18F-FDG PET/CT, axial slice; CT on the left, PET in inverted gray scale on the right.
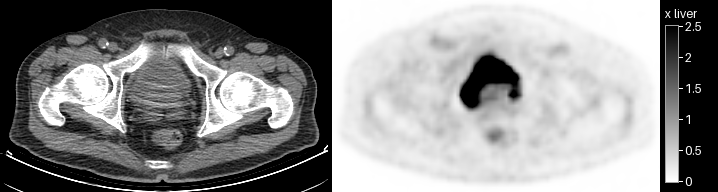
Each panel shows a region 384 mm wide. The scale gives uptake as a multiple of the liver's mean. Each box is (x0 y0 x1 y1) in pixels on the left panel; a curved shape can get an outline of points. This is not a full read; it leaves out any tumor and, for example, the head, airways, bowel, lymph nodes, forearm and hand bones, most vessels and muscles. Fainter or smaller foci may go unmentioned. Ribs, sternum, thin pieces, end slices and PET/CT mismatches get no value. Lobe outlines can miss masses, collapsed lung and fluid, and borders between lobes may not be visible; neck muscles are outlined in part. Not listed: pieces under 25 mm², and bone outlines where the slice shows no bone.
Pelvis.
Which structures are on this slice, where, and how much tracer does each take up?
Urinary bladder, (130 51 190 104), peak above 2.5 times the liver's mean, the top of the scale. Left femoral artery: (223 46 233 55). Right femoral artery at (98 39 107 48). The left femoral vein is at (213 48 223 57). Right femoral vein: (108 43 117 51). Left gluteus maximus outline 289,127 294,131 289,138 263,151 191,170 184,171 179,167 185,157 207,146 270,134: mean uptake 0.3 times the liver's. Right gluteus maximus, outline 35,123 54,131 119,145 130,152 140,165 135,169 130,168 92,154 51,147 35,134, mean uptake 0.3 times the liver's. Left iliopsoas (230 53 257 71): mean uptake 0.3 times the liver's. Right iliopsoas (76 46 100 59): mean uptake 0.3 times the liver's. Left hip bone around the acetabulum outline 188,47 203,61 226,71 214,88 214,97 241,115 237,120 202,136 198,132 206,117 206,83 190,68 184,50: mean uptake 0.5 times the liver's. The right hip bone around the acetabulum is at outline 142,44 147,47 147,57 122,79 119,112 124,131 121,131 84,108 103,99 113,89 113,82 103,65 128,56, mean uptake 0.6 times the liver's. The coccyx or lowest sacrum is at (147 161 170 167). Left femur, (220 71 292 127), mean uptake 0.3 times the liver's. Right femur, (39 63 108 124), mean uptake 0.4 times the liver's.